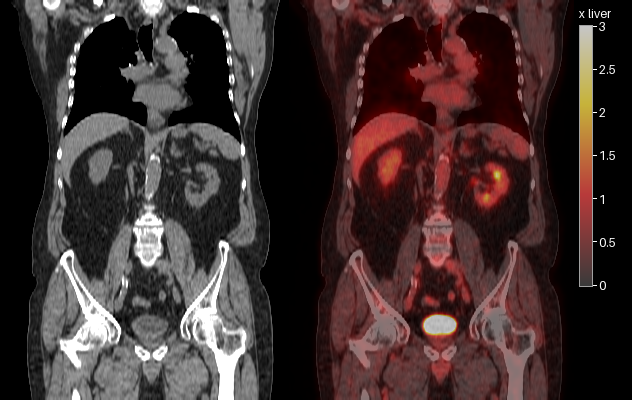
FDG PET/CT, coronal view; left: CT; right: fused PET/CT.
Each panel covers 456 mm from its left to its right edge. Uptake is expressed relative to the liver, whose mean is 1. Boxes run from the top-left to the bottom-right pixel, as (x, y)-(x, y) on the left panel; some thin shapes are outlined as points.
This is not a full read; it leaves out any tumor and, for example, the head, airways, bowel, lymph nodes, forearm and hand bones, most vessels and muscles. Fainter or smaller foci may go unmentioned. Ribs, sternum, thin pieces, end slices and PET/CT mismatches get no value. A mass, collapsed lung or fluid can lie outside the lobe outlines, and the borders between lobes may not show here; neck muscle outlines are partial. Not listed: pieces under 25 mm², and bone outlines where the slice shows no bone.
The plane lies in the middle of the trunk.
[{"structure": "left adrenal", "location": "(171, 141)-(181, 155)"}, {"structure": "right adrenal", "location": "(122, 128)-(132, 136)"}, {"structure": "bladder", "location": "(132, 316)-(167, 336)", "uptake": "peak above the display maximum of 3 x liver"}, {"structure": "left kidney", "location": "(185, 162)-(219, 205)", "uptake": "about 1.2 x liver"}, {"structure": "right kidney", "location": "(88, 147)-(112, 183)", "uptake": "about 1.2 x liver"}, {"structure": "liver", "location": "outline (95, 112) (113, 112) (114, 116) (123, 116) (124, 119) (127, 119) (127, 127) (116, 130) (110, 136) (104, 136) (103, 140) (97, 140) (91, 146) (86, 146) (83, 152) (79, 152) (68, 172) (69, 183) (67, 183) (64, 180) (64, 172) (62, 171) (62, 153) (64, 152) (65, 137) (81, 119) (88, 119) (89, 116) (94, 116)", "uptake": "mean uptake on this slice 1.0 times the whole liver's mean"}, {"structure": "lower lobe of the left lung", "location": "(169, 81)-(240, 140)", "uptake": "about 0.3 x liver"}, {"structure": "lower lobe of the right lung", "location": "(64, 53)-(146, 133)", "uptake": "about 0.3 x liver"}, {"structure": "middle lobe of the right lung", "location": "(102, 62)-(130, 86)"}, {"structure": "upper lobe of the left lung", "location": "(169, 12)-(228, 90)", "uptake": "about 0.2 x liver"}, {"structure": "upper lobe of the right lung", "location": "(81, 19)-(137, 68)", "uptake": "about 0.2 x liver"}, {"structure": "pancreas", "location": "(211, 150)-(217, 155)"}, {"structure": "spleen", "location": "(188, 122)-(239, 158) and (195, 141)-(203, 152)", "uptake": "about 0.6 x liver"}, {"structure": "stomach with its contents", "location": "(172, 125)-(185, 136)"}, {"structure": "left atrium", "location": "(138, 81)-(178, 108)", "uptake": "about 0.8 x liver"}, {"structure": "aorta", "location": "(145, 153)-(161, 196) and (156, 37)-(176, 52)", "uptake": "about 0.8 x liver"}, {"structure": "left iliac artery", "location": "(166, 262)-(168, 265)"}, {"structure": "right iliac artery", "location": "(118, 275)-(126, 299)"}, {"structure": "left iliac vein", "location": "(155, 259)-(168, 274) and (172, 281)-(180, 302)"}, {"structure": "right iliac vein", "location": "(125, 259)-(131, 274) and (114, 300)-(121, 311)"}, {"structure": "IVC", "location": "(129, 166)-(132, 190)"}, {"structure": "pulmonary artery", "location": "(166, 56)-(184, 71) and (128, 66)-(151, 77)", "uptake": "about 0.8 x liver"}, {"structure": "left gluteus medius", "location": "(229, 253)-(249, 324)", "uptake": "about 0.3 x liver"}, {"structure": "right gluteus medius", "location": "(41, 269)-(63, 340)", "uptake": "about 0.4 x liver"}, {"structure": "left gluteus minimus", "location": "(218, 275)-(235, 324)", "uptake": "about 0.3 x liver"}, {"structure": "right gluteus minimus", "location": "(62, 275)-(77, 330)", "uptake": "about 0.3 x liver"}, {"structure": "left iliopsoas muscle", "location": "(167, 222)-(219, 305) and (210, 356)-(216, 371)", "uptake": "about 0.3 x liver"}, {"structure": "right iliopsoas muscle", "location": "outline (125, 225) (129, 231) (129, 243) (124, 268) (112, 297) (110, 311) (105, 311) (95, 297) (86, 290) (86, 287) (78, 277) (78, 272) (82, 272) (84, 277) (89, 278) (90, 281) (102, 281) (106, 274) (111, 247) (116, 240) (117, 234) and (82, 356)-(94, 374)", "uptake": "about 0.3 x liver"}, {"structure": "left iliac bone and acetabulum", "location": "outline (221, 241) (225, 241) (228, 244) (228, 252) (215, 300) (216, 311) (213, 312) (213, 315) (203, 315) (195, 324) (190, 324) (187, 328) (189, 336) (182, 336) (180, 325) (185, 312) (188, 311) (197, 297) (203, 293) (221, 265) (221, 250) (219, 246)", "uptake": "about 0.4 x liver"}, {"structure": "left pubis", "location": "(153, 347)-(166, 361)"}, {"structure": "right iliac bone and acetabulum", "location": "outline (67, 250) (72, 250) (73, 268) (85, 290) (91, 294) (102, 309) (108, 312) (109, 316) (112, 316) (120, 328) (121, 336) (117, 343) (110, 343) (108, 334) (98, 324) (87, 324) (75, 287) (61, 265) (61, 256)", "uptake": "about 0.4 x liver"}, {"structure": "right pubis", "location": "(135, 347)-(148, 361)"}, {"structure": "right clavicle", "location": "(95, 0)-(101, 5)"}, {"structure": "left femur", "location": "(193, 316)-(245, 399)", "uptake": "about 0.2 x liver"}, {"structure": "right femur", "location": "(61, 322)-(107, 368) and (72, 387)-(80, 399)", "uptake": "about 0.2 x liver"}, {"structure": "right humerus", "location": "(44, 0)-(59, 8)"}, {"structure": "vertebrae (parts of five levels)", "location": "(141, 0)-(162, 11) and (150, 12)-(154, 15) and (136, 206)-(160, 224) and (133, 228)-(162, 246) and (138, 250)-(157, 265)", "uptake": "about 0.6 x liver"}, {"structure": "right ribs", "location": "(104, 16)-(113, 21) and (84, 28)-(91, 36) and (75, 44)-(79, 52) and (70, 56)-(74, 61) and (70, 69)-(74, 74) and (69, 81)-(73, 90) and (68, 97)-(72, 105) and (62, 116)-(66, 127) and (57, 147)-(60, 158) and (58, 178)-(61, 186)"}, {"structure": "left ribs", "location": "(188, 6)-(198, 11) and (212, 16)-(217, 21) and (223, 31)-(228, 36) and (226, 44)-(231, 49) and (227, 56)-(231, 65) and (229, 75)-(233, 83) and (229, 91)-(232, 102) and (234, 112)-(239, 124) and (241, 144)-(244, 155) and (243, 178)-(245, 190)"}]
On PET there is increased uptake at (206, 172)-(210, 177), in or next to the left kidney (up to 2.5 x liver).